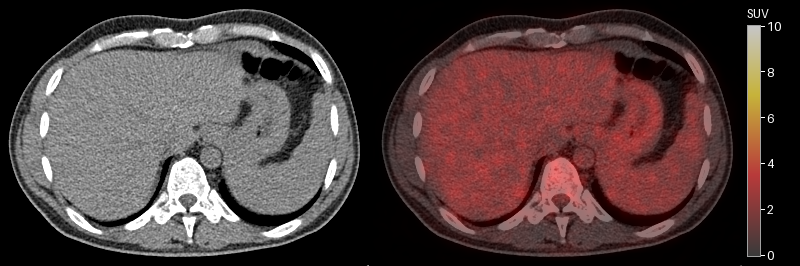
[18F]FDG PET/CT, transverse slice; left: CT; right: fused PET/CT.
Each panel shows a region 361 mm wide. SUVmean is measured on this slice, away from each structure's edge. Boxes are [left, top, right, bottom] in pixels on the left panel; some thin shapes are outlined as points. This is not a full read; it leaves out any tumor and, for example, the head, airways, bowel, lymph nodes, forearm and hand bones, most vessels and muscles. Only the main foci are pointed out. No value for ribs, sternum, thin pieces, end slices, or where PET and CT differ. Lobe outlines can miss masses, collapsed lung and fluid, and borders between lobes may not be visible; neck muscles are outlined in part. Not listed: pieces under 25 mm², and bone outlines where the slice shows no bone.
Lower chest and upper abdomen.
Liver [47, 49, 246, 219]: mean SUV 2.1. Lower lobe of the left lung at outline 221,183 238,206 264,217 295,214 318,196 298,216 277,225 261,225 244,219 230,208 219,188 and [292, 53, 312, 65]. Upper lobe of the left lung at [276, 43, 304, 56]. The spleen is at [225, 93, 329, 214], mean SUV 2.1. Stomach with its contents [215, 80, 289, 169]: mean SUV 2.4. The aorta is at [199, 146, 220, 168], mean SUV 1.9. The IVC is at [165, 135, 177, 146]. Left paraspinal muscles [195, 220, 249, 245]: mean SUV 0.6. Right paraspinal muscles, [138, 220, 184, 242], mean SUV 0.6. Sternum: [179, 39, 193, 47]. The vertebrae (parts of two levels) are at [155, 158, 220, 223] and [184, 217, 194, 236], mean SUV 2.4. Right ribs: [47, 69, 61, 92] and [41, 112, 47, 136] and [42, 157, 50, 179] and outline 163,194 166,194 165,201 159,204 154,214 145,223 137,228 125,228 128,223 134,221 156,204 and [65, 207, 100, 233]. Left ribs at [270, 32, 277, 39] and [312, 53, 329, 79] and [332, 106, 337, 132] and [325, 160, 335, 186] and outline 212,191 216,193 238,220 227,219 221,214 210,200 209,196 and [265, 220, 300, 236].